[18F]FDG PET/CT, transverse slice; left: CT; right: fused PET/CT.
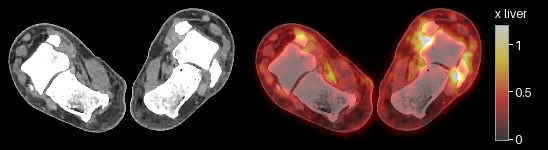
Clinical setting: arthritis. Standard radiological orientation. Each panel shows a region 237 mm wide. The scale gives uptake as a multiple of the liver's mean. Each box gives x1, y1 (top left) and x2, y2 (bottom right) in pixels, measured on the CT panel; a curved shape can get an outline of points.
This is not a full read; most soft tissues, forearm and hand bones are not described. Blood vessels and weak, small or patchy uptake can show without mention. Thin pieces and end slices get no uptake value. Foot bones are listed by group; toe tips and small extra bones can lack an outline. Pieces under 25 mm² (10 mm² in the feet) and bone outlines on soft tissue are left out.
Ankle or foot level.
Structures:
- Left fibula: x1=209 y1=58 x2=220 y2=86
- Left tibia: x1=174 y1=21 x2=193 y2=37
- Right tibia: x1=46 y1=35 x2=61 y2=46
- Left tarsal bones: x1=145 y1=29 x2=219 y2=117; mean uptake 0.1 times the liver's outside the focus
- Right tarsal bones: x1=22 y1=42 x2=108 y2=120; mean uptake 0.1 times the liver's
There is a focus of increased uptake at the edge of the left tarsal bones (peak over 1.2 x liver, where the scale ends), at x1=170 y1=31 x2=186 y2=49. There is a focus of increased uptake at the edge of the left fibula (peak over 1.2 x liver, where the scale ends), at x1=203 y1=70 x2=214 y2=83. There is a focus of increased uptake at the edge of the left fibula (peak uptake 1.1 times the liver's mean), at x1=216 y1=53 x2=222 y2=65. A blood vessel, other physiologic uptake, inflammation or a lesion can look like this.